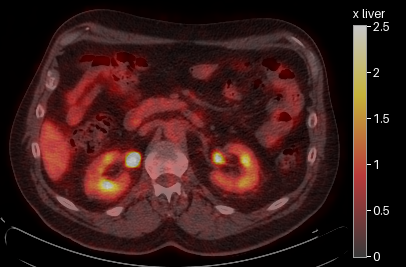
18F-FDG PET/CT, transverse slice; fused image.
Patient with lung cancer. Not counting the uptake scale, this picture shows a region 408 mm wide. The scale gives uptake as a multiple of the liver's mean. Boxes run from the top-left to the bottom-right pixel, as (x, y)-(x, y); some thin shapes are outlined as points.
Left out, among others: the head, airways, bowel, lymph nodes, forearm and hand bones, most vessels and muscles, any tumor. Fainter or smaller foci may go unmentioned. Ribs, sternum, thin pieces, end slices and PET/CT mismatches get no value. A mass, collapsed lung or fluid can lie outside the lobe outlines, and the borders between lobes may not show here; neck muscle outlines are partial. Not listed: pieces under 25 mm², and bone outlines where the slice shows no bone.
The slice passes through the abdomen.
Structures:
Left kidney: (209, 143)-(258, 192); mean uptake 1.2 times the liver's
Right kidney: (84, 152)-(129, 199); mean uptake 1.2 times the liver's
Liver: (40, 122)-(67, 179); mean uptake on this slice 1.0 times the whole liver's mean
Pancreas: (140, 98)-(171, 115); mean uptake 0.7 times the liver's
Aorta: (163, 120)-(183, 139); mean uptake 0.6 times the liver's
Inferior vena cava: (139, 122)-(151, 134)
Left deep back muscles: (175, 196)-(240, 236); mean uptake 0.2 times the liver's
Right deep back muscles: (100, 200)-(164, 235); mean uptake 0.3 times the liver's
Vertebra: (145, 153)-(187, 178) and (154, 184)-(185, 199)
Right ribs: (46, 75)-(55, 89) and (36, 105)-(43, 117) and (32, 143)-(39, 157) and (57, 197)-(77, 210) and (107, 207)-(121, 215)
Left ribs: (309, 113)-(316, 127) and (308, 148)-(315, 163) and (268, 198)-(287, 210) and (216, 206)-(234, 213)
On PET there is increased uptake at (215, 154)-(221, 162), in or next to the left kidney (peak over 2.5 x liver, where the scale ends). Increased uptake in or close to the right kidney lies at (102, 181)-(113, 189); peak over 2.5 x liver, where the scale ends.
Further areas of uptake in the abdomen or pelvis: (126, 152)-(140, 166); peak over 2.5 x liver, where the scale ends.